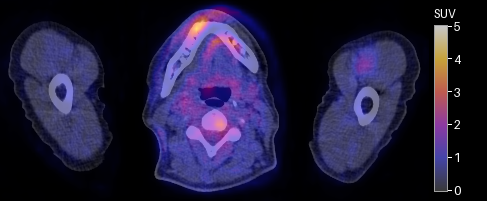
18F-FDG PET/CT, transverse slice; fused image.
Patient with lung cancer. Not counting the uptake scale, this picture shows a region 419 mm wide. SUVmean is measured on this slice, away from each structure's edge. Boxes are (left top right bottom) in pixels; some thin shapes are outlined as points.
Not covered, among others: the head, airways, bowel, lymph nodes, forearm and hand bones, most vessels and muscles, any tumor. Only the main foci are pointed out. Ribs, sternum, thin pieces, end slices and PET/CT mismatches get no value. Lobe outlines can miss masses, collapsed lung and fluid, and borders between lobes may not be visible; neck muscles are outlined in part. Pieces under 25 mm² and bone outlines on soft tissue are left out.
Level of the middle cervical spine.
| Structure | Location | Uptake |
|---|---|---|
| left humerus | (354 86 378 126) | mean SUV 0.6 |
| right humerus | (49 73 72 114) | mean SUV 0.7 |
| cervical vertebra | (201 111 226 130) and outline 190,126 197,129 210,146 220,142 232,129 233,131 237,129 240,136 235,141 229,139 223,142 214,154 209,156 199,139 187,136 186,131 | mean SUV 2.1 |
A focus of increased uptake lies at the level of the middle of the neck, over 4 cm in front of the spine, at (190 17 206 34); SUV up to 4.0 here.